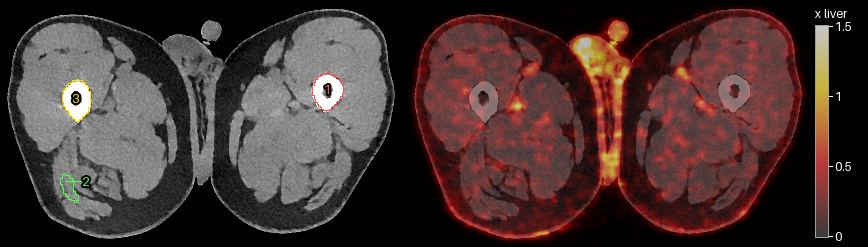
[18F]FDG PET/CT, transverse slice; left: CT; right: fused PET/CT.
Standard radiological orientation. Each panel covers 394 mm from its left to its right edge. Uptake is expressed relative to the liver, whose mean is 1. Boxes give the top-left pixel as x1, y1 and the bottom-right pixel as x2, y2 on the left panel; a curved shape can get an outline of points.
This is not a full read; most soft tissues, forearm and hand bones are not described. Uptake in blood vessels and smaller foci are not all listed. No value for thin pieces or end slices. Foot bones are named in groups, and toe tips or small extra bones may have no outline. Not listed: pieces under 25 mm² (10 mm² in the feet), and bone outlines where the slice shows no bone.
Thighs.
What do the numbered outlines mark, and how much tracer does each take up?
1: left femur, about 0.1 x liver
2: right gluteus maximus
3: right femur, about 0.1 x liver
There is a focus of increased uptake between the thighs (peak above the display maximum of 1.5 x liver), at x1=166 y1=37 x2=205 y2=76. A focus of increased uptake lies between the thighs, at x1=207 y1=66 x2=221 y2=102; peak above the display maximum of 1.5 x liver.